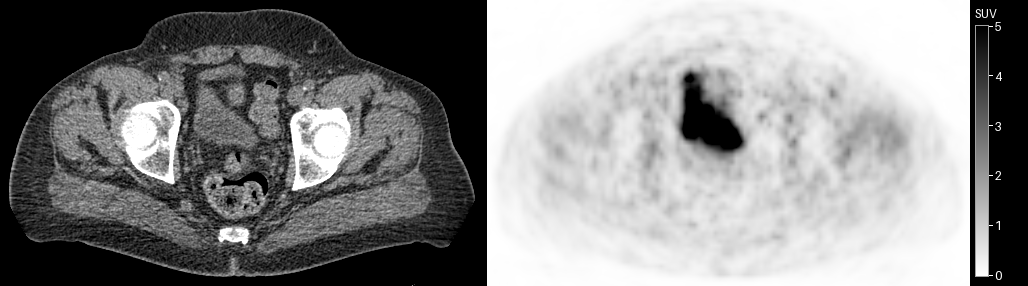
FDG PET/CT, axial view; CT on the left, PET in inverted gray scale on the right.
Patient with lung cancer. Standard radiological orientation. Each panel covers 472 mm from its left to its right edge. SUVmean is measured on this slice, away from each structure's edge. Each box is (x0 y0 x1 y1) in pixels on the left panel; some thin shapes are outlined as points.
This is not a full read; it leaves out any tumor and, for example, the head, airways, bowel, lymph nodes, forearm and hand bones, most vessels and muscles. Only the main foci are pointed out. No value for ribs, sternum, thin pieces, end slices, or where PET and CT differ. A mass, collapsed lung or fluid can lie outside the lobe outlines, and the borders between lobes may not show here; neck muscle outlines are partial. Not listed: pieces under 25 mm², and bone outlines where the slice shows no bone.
Pelvis.
Structures:
- Urinary bladder: (194 85 252 142) and (199 67 241 79); peak above SUV 5, the top of the scale
- Left external iliac or femoral artery: (303 79 315 91)
- Right external iliac or femoral artery: (157 72 168 81)
- Left external iliac or femoral vein: (288 85 304 104); SUVmean 1.1
- Right external iliac or femoral vein: (166 79 182 95); SUVmean 1.3
- Left gluteus maximus: (263 178 424 249); SUVmean 0.8
- Right gluteus maximus: (52 178 202 248); SUVmean 0.8
- Left gluteus medius: (360 116 415 185); SUVmean 1.4
- Right gluteus medius: (52 113 96 172); SUVmean 1.1
- Left gluteus minimus: (346 112 384 174); SUVmean 1.7
- Right gluteus minimus: (89 118 124 164); SUVmean 1.0
- Left iliopsoas: (306 76 372 108); SUVmean 1.1
- Right iliopsoas: (103 69 162 98); SUVmean 1.0
- Left ilium and acetabulum: (291 107 349 189); SUVmean 1.1
- Right ilium and acetabulum: (123 99 179 183); SUVmean 1.1
- Sacrum: (219 227 248 243); SUVmean 0.7
- Left femur: (314 125 345 156); SUVmean 0.5
- Right femur: (119 115 157 147); SUVmean 0.5